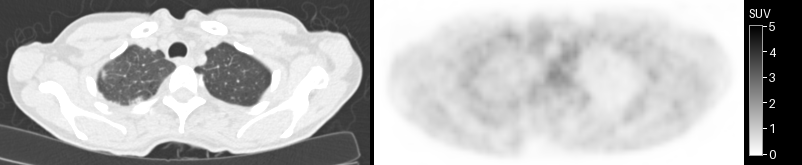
PET/CT with FDG, transverse slice (lung window); CT on the left, PET in inverted gray scale on the right.
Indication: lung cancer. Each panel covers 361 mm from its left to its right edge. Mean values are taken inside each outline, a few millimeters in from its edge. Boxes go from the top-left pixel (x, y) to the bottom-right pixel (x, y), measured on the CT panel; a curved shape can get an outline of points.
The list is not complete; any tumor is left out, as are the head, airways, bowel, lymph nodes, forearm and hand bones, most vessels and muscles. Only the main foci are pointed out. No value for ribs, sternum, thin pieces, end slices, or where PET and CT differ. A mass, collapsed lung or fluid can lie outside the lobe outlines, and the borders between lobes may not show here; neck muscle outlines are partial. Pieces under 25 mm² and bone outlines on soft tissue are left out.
The slice passes through the chest.
Left upper lobe (194, 42) to (270, 106): SUVmean 0.5. Right upper lobe, (97, 44) to (175, 104), SUVmean 0.8. The left deep back muscles are at (188, 109) to (219, 131), SUVmean 0.6. Right deep back muscles (146, 109) to (178, 131): SUVmean 0.7. The left clavicle is at (201, 21) to (227, 34). Right clavicle (130, 22) to (157, 37): SUVmean 0.9. Left scapula outline (315, 67) (324, 70) (327, 83) (308, 93) (306, 111) (290, 134) (282, 136) (292, 123) (293, 114) (287, 109) (270, 111) (283, 103) and (240, 117) to (259, 133): SUVmean 0.9. Right scapula, outline (49, 80) (58, 83) (75, 105) (104, 118) (120, 128) (108, 121) (87, 115) (80, 115) (74, 119) (74, 122) (86, 138) (83, 139) (78, 137) (64, 117) (57, 97) (50, 92) (42, 92) (39, 89) (42, 82), SUVmean 0.8. Vertebra (169, 65) to (196, 92) and outline (165, 98) (172, 98) (180, 104) (185, 104) (193, 98) (201, 98) (204, 99) (204, 103) (196, 106) (185, 116) (180, 131) (180, 116) (175, 109) (163, 103): SUVmean 1.7. Right ribs at (111, 44) to (125, 58) and (88, 78) to (95, 95) and (135, 100) to (154, 112) and (96, 102) to (108, 112). Left ribs at (234, 44) to (252, 54) and (271, 72) to (278, 91) and (251, 102) to (267, 114).